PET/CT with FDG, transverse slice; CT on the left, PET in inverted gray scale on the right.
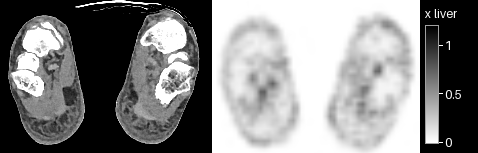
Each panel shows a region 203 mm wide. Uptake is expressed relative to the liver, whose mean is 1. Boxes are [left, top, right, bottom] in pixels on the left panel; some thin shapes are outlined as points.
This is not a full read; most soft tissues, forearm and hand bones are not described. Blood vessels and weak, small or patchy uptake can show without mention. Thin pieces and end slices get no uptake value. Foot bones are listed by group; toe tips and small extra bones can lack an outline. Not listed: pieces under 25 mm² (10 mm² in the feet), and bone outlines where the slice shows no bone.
Ankle or foot level.
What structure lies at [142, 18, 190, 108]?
Left tarsal bones, about 0.2 x liver.
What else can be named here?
Right tarsal bones: [13, 21, 63, 97]; about 0.1 x liver